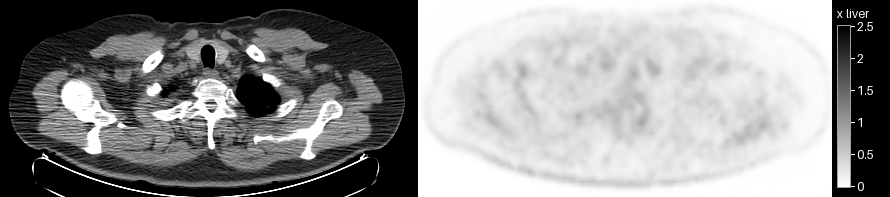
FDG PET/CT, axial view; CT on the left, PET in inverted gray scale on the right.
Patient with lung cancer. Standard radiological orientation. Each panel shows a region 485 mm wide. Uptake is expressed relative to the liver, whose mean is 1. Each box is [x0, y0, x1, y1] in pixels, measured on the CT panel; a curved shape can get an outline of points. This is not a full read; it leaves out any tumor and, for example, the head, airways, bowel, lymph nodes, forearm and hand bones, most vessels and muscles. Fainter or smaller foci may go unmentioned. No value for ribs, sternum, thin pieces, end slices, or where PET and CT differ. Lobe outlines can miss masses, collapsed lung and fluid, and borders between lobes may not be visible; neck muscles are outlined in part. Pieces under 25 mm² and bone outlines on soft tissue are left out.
Lower neck and top of the chest.
Left upper lobe [237, 75, 278, 116]: mean uptake 0.3 times the liver's. Left thyroid lobe: [207, 40, 228, 63]. The right thyroid lobe is at [186, 39, 206, 62]. The left deep back muscles are at [215, 119, 240, 147], mean uptake 0.5 times the liver's. Right deep back muscles, [179, 116, 205, 146], mean uptake 0.4 times the liver's. The left clavicle is at [248, 46, 265, 61]. Right clavicle at [143, 52, 161, 73]. The right humerus is at [61, 80, 96, 115], mean uptake 0.3 times the liver's. Left scapula outline 327,99 332,99 341,106 341,114 324,124 321,134 313,144 314,156 302,156 306,146 303,138 291,141 262,140 255,144 255,136 288,137 297,129 308,127: mean uptake 0.4 times the liver's. The right scapula is at outline 96,102 103,110 114,113 116,120 123,126 110,123 102,127 98,135 100,150 92,153 84,147 87,135 94,126 90,121 81,120 77,116 83,115, mean uptake 0.4 times the liver's. The vertebrae (parts of two levels) are at [195, 79, 226, 96] and outline 207,95 223,96 225,104 236,113 235,118 224,116 213,123 212,148 208,145 208,121 203,115 196,114 187,119 180,117 199,97, mean uptake 0.5 times the liver's. Right ribs: [147, 83, 161, 96] and [154, 102, 191, 120]. Left ribs: [263, 74, 279, 86] and [227, 89, 239, 104] and [277, 100, 295, 116].